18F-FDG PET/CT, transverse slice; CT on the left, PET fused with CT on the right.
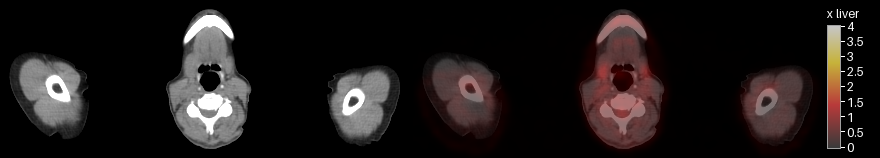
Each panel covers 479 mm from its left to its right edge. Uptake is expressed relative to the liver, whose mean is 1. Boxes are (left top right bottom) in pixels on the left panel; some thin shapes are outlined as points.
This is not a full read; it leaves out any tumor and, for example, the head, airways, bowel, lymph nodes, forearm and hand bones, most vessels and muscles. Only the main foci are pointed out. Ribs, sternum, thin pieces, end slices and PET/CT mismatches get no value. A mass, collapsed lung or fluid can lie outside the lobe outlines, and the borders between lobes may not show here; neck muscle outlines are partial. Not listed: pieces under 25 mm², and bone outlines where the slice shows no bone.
Level of the middle cervical spine.
Anatomy and uptake:
Left humerus: (343 89 364 114); mean uptake 0.2 times the liver's
Right humerus: (46 75 69 101); mean uptake 0.4 times the liver's
Cervical vertebrae (parts of two levels): (198 94 221 108) and outline 225,103 229,105 230,113 219,116 213,122 212,130 208,132 206,124 198,116 191,116 187,111 189,105 192,104 204,118 210,119